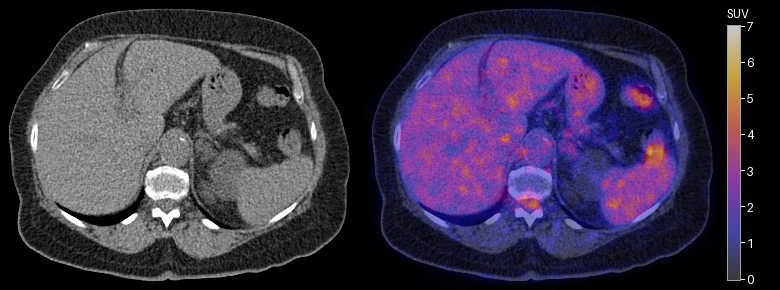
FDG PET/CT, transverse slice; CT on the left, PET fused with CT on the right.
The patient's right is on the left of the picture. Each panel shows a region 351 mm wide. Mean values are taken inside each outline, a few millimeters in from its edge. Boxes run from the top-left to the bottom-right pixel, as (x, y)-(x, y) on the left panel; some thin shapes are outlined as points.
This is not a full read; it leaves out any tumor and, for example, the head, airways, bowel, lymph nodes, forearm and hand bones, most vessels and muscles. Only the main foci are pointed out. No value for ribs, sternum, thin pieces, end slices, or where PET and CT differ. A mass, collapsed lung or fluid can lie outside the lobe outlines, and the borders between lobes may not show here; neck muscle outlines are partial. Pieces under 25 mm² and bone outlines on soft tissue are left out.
Level of the lung bases and upper abdomen.
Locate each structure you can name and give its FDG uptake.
| Structure | Location | Uptake |
|---|---|---|
| left adrenal gland | (197, 140)-(214, 161) | - |
| left kidney | (209, 156)-(237, 196) | - |
| liver | (38, 40)-(221, 213) | SUVmean about 2.6 |
| right lower lobe | outline (135, 202) (137, 202) (136, 208) (130, 215) (111, 224) (95, 224) (72, 215) (113, 216) (130, 208) | - |
| spleen | (228, 154)-(311, 222) | SUVmean about 2.8, similar to the liver |
| stomach | (202, 68)-(242, 136) | SUVmean about 2.9; within 1 cm of its outline or inside it: peak SUV 4.3 in this picture |
| aorta | (160, 137)-(188, 165) | SUVmean about 2.1, below the liver |
| inferior vena cava | (140, 133)-(156, 152) | - |
| portal and splenic vein | (243, 143)-(259, 159) and (122, 100)-(131, 115) | - |
| left deep back muscles | (172, 220)-(231, 255) | SUVmean about 0.8 |
| right deep back muscles | (102, 222)-(161, 249) | SUVmean about 0.9 |
| vertebrae (parts of two levels) | (148, 166)-(187, 179) and (146, 186)-(187, 199) and (152, 208)-(179, 224) | - |
| right ribs | (52, 72)-(67, 88) and (31, 126)-(36, 152) and (61, 211)-(84, 227) and (123, 214)-(135, 222) | - |
| left ribs | (295, 94)-(302, 101) and (311, 123)-(316, 139) and (269, 205)-(294, 222) and (203, 219)-(217, 227) | - |
A focus of increased uptake lies in the lower chest or upper abdomen, left of the midline, at (271, 93)-(285, 104); peak SUV 4.5 in this picture.
There is also increased uptake at (284, 146)-(300, 163) (peak SUV 5.9 in this picture).